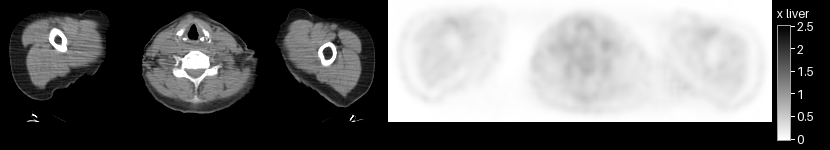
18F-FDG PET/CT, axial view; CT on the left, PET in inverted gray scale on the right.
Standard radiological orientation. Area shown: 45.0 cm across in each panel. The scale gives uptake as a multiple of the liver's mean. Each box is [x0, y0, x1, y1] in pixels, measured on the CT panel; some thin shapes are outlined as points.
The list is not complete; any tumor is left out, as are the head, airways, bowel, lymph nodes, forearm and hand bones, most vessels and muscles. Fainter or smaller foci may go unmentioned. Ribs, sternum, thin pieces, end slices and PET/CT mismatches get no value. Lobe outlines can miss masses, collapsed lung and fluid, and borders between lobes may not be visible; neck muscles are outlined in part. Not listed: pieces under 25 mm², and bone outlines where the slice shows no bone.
Lower neck.
Left paraspinal muscles (part), [201, 79, 220, 97], about 0.4 x liver. Right paraspinal muscles (part), [168, 80, 188, 95], about 0.4 x liver. The left humerus is at [319, 42, 336, 64], about 0.2 x liver. Right humerus, [49, 29, 65, 51], about 0.2 x liver. Cervical vertebrae (parts of two levels): [175, 51, 206, 68] and [204, 58, 208, 67] and [199, 65, 220, 78] and [173, 68, 184, 72] and [173, 72, 201, 85].